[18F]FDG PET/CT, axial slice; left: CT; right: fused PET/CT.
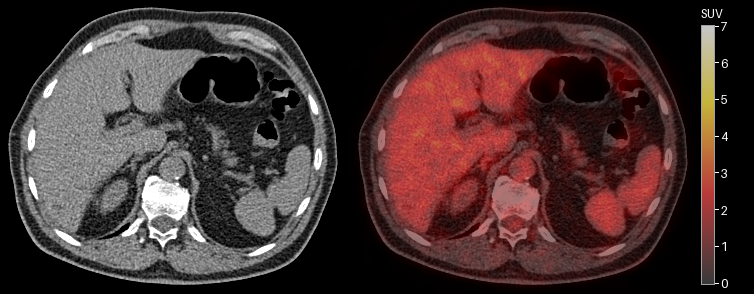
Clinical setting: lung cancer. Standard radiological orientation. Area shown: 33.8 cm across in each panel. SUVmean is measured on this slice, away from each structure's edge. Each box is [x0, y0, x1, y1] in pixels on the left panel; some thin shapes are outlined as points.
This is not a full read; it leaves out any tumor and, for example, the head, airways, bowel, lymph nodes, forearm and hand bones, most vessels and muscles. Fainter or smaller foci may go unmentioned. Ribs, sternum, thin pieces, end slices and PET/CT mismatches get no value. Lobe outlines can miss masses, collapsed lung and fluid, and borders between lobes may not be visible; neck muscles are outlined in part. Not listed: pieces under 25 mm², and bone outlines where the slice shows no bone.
Abdominal level.
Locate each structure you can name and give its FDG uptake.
The right adrenal gland is at [122, 155, 143, 171]. Right kidney: [96, 180, 129, 213]. The liver is at [33, 43, 204, 231], SUVmean 2.3. The pancreas is at [205, 123, 235, 163]. Spleen, [234, 146, 310, 236], SUVmean 2.1, similar to the liver. Stomach, [176, 54, 260, 105], SUVmean 0.4, well below the liver. Aorta, [159, 155, 184, 179], SUVmean 1.9, below the liver. Inferior vena cava at [134, 143, 153, 154]. Portal and splenic vein at [111, 118, 146, 134] and [225, 171, 252, 185]. Left deep back muscles, [168, 241, 235, 271], SUVmean 0.8. Right deep back muscles [90, 238, 157, 265]: SUVmean 0.8. Vertebra [142, 186, 187, 217] and [150, 228, 177, 247]: SUVmean 1.4. Right ribs at [44, 80, 56, 96] and [28, 129, 33, 148] and [28, 177, 36, 197] and [121, 215, 143, 236] and [54, 229, 78, 243]. The left ribs are at [308, 95, 317, 113] and [315, 149, 321, 168] and [298, 197, 309, 214] and [189, 227, 204, 241] and [250, 243, 274, 254].